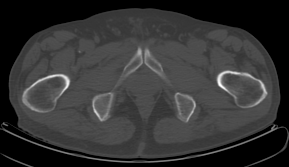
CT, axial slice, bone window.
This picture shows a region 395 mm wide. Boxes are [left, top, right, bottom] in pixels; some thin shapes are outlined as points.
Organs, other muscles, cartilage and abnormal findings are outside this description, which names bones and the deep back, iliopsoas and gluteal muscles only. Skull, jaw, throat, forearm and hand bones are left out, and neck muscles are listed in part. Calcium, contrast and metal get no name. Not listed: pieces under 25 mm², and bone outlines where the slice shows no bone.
The slice passes through the pelvis.
Left ischium at [174, 92, 195, 122]. Left pubis at [144, 47, 166, 80]. Right ischium: [92, 92, 113, 121]. Right pubis at outline 139,47 142,57 141,64 118,83 125,66. The left femur is at [216, 69, 267, 107]. Right femur at [22, 73, 70, 112]. Left gluteus maximus: [155, 111, 257, 142]. Right gluteus maximus: [36, 111, 132, 143]. Left iliopsoas muscle at [211, 47, 232, 64]. Right iliopsoas muscle: [52, 48, 74, 68].